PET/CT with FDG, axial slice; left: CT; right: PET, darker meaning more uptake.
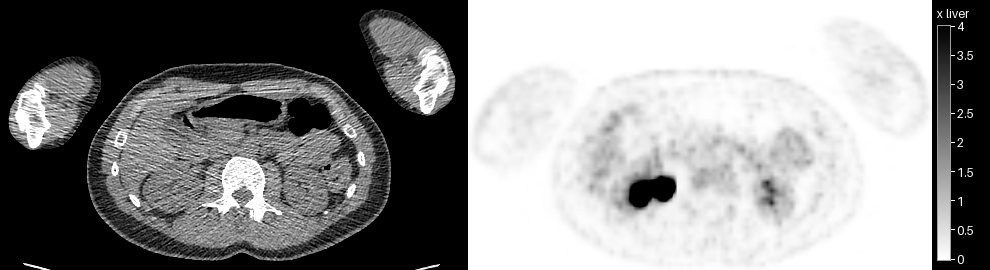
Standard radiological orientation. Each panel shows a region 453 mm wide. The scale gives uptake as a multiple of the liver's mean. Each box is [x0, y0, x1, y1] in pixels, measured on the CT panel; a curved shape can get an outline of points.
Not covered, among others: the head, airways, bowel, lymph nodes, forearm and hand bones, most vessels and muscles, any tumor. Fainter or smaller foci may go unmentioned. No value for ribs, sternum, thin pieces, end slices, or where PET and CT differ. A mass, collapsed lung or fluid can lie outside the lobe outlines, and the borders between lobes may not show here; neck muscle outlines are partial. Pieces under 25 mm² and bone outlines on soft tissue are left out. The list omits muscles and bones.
Abdominal level.
| Structure | Location | Uptake |
|---|---|---|
| gallbladder | [163, 119, 188, 146] | about 0.4 x liver |
| left kidney | [284, 169, 328, 212] | about 1.2 x liver |
| right kidney | [143, 164, 201, 211] | above the display maximum of 4 x liver |
| liver | [120, 92, 194, 194] | here 0.8 times the whole liver's mean |
| pancreas | [202, 124, 237, 148] | about 0.5 x liver |
| stomach with its contents | [189, 92, 287, 126] | about 0.1 x liver |
| aorta | [241, 138, 259, 155] | about 0.7 x liver |
| IVC | [211, 144, 231, 157] | - |
On PET there is increased uptake at [294, 180, 308, 205], in or next to the left kidney (up to 3.4 x liver). Increased uptake in or close to the right kidney lies at [158, 175, 207, 209]; peak above the display maximum of 4 x liver.